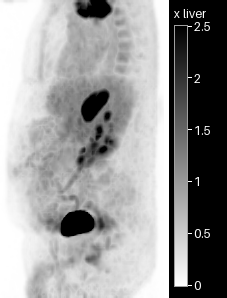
MIP of an FDG PET scan, seen from the left side, shoulders to thighs, in inverted gray scale.
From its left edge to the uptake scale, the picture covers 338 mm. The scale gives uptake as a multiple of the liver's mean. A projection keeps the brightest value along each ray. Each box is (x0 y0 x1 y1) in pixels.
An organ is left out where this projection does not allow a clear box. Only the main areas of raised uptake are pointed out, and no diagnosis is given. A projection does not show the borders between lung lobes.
[{"structure": "liver", "location": "(47 74 134 153)", "uptake": "around 1.1 on the scale as projected"}, {"structure": "bladder", "location": "(54 209 96 238)", "uptake": "peak above the display maximum of 2.5 x liver"}, {"structure": "kidney region", "location": "(67 109 121 175)", "uptake": "peak above the display maximum of 2.5 x liver"}]
An area of increased uptake lies at the level of the chest, covering (73 0 113 23); peak above the display maximum of 2.5 x liver.
There is also increased uptake at (80 89 109 123) on this projection (peak above the display maximum of 2.5 x liver).